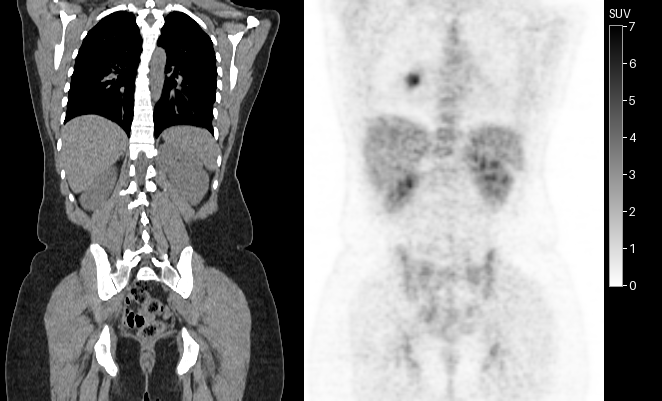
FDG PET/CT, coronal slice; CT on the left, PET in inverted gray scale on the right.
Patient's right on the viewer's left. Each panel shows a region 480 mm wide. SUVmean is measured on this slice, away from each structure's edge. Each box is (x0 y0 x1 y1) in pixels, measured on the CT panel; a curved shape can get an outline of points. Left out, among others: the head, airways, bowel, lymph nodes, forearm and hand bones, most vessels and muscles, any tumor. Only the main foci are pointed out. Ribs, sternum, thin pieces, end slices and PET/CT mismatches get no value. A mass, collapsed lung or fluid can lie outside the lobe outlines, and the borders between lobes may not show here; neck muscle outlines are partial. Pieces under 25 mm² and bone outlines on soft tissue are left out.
The plane lies in the back part of the trunk.
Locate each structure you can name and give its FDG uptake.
The left kidney is at (163 146 208 203), mean SUV 3.3. The right kidney is at (80 169 115 205), mean SUV 3.6. The liver is at (62 116 126 192), mean SUV 2.4. The lower lobe of the left lung is at (154 60 215 136), mean SUV 0.9. Lower lobe of the right lung, (65 52 140 136), mean SUV 0.8. Upper lobe of the left lung, (157 11 215 76), mean SUV 0.7. The upper lobe of the right lung is at (76 11 140 61), mean SUV 0.6. Spleen (161 127 217 170): mean SUV 2.5. The aorta is at (150 47 165 102), mean SUV 1.8. The left paraspinal muscles are at (148 189 187 254) and (155 0 169 6), mean SUV 0.8. Right paraspinal muscles, (107 202 140 254) and (129 0 144 8), mean SUV 0.9. Left gluteus maximus (204 268 248 400): mean SUV 0.7. The right gluteus maximus is at (47 274 88 400), mean SUV 0.6. Left gluteus medius (192 253 207 291): mean SUV 0.9. The right gluteus medius is at (80 251 95 303), mean SUV 0.8. Right psoas muscle at (120 174 123 183). Left iliac bone (176 245 191 297): mean SUV 2.4. The left pelvic bone is at (177 328 197 374), mean SUV 1.9. Right iliac bone, (90 244 115 299), mean SUV 2.1. The right pelvic bone is at (95 326 116 376), mean SUV 1.9. Sacrum (110 257 139 291) and (152 257 178 289) and (137 266 158 280): mean SUV 2.3. Left scapula outline 237,32 242,33 234,49 233,63 236,67 236,78 233,87 230,89 230,64 233,47 228,36 and (247 15 258 27): mean SUV 0.8. Right scapula outline 60,9 64,9 67,15 75,16 67,22 64,28 62,53 58,66 55,68 55,45 60,42 63,29: mean SUV 0.8. The vertebrae (parts of 17 levels) are at (145 0 154 6) and (129 4 147 16) and (152 4 170 18) and (139 17 159 35) and (143 36 156 48) and (141 47 153 59) and (140 58 147 70) and (137 69 147 81) and (135 82 148 95) and (134 96 151 110) and (132 111 153 125) and (129 127 153 143) and (129 144 153 158) and (129 165 133 175) and (147 165 154 177) and (146 182 149 190) and (120 182 134 194) and (149 182 154 190) and (131 191 147 205) and (141 212 147 224) and (141 230 148 243) and outline 145,244 148,245 151,250 149,250 148,252 141,250 140,252 133,254 131,258 130,256 127,256 126,251 134,253, mean SUV 2.3. The right ribs are at outline 118,6 124,6 125,8 112,10 108,14 105,14 104,16 96,20 98,18 98,15 100,15 103,11 and (136 19 140 27) and (80 32 85 38) and (72 51 76 57) and (68 67 72 76) and (65 82 69 91) and (62 97 67 106) and (61 112 64 125) and (57 141 60 151) and (61 171 64 177) and (70 193 72 200). Left ribs at outline 176,4 178,6 183,7 184,9 189,11 193,17 196,17 197,19 203,22 205,27 201,25 198,21 191,18 190,15 184,12 183,10 176,10 175,8 173,8 and (160 19 163 27) and (211 36 215 44) and (216 52 219 61) and (218 67 220 76) and (216 81 220 89) and (216 94 219 102) and (213 109 215 117) and (214 127 217 138) and (154 150 156 155) and (218 156 219 166) and (214 182 217 188).
Increased uptake in or close to the left kidney lies at (176 157 181 170), (180 174 191 181) and (187 161 193 168); brightest of these: SUV up to 5.1 here. On PET there is increased uptake at (95 176 108 196), in or next to the right kidney (SUV up to 5.5 here).
There is a focus of increased uptake in the right lung field, in or next to the lower lobe of the right lung (SUV up to 6.0 here), at (103 75 114 85).